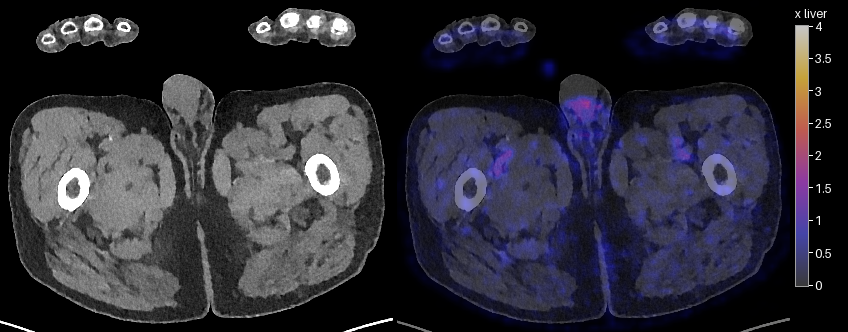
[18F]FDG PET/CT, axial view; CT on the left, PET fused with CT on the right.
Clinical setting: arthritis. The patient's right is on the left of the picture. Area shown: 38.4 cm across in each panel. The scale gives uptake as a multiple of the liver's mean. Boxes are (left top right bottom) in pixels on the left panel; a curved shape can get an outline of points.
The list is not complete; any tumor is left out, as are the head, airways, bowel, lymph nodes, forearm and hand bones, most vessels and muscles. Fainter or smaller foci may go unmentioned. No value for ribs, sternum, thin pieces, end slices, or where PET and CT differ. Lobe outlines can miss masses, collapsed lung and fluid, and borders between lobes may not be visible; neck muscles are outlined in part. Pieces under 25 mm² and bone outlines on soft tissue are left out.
Upper thighs.
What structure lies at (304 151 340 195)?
Left femur, about 0.3 x liver.
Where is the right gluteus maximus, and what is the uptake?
At (51 232 173 307); about 0.2 x liver.
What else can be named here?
Right femur: (57 165 90 210); about 0.3 x liver
Left gluteus maximus: (244 214 352 294); about 0.3 x liver